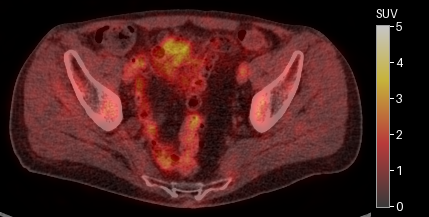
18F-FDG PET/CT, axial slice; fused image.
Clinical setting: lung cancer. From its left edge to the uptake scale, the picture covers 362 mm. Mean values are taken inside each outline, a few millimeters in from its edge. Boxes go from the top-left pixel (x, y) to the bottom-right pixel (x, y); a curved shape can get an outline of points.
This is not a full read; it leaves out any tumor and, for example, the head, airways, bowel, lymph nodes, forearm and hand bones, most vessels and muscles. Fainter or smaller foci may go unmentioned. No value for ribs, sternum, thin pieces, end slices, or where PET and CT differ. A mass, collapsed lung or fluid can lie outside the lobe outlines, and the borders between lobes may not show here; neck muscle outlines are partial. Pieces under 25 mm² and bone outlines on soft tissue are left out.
Pelvic level.
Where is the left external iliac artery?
At (240, 61) to (248, 69).
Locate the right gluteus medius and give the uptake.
At (26, 58) to (75, 131) and (86, 134) to (97, 139); mean SUV 0.9.
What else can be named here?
Right iliopsoas muscle: outline (66, 35) (77, 38) (99, 57) (119, 60) (122, 66) (119, 82) (112, 88) (104, 85) (75, 50) (64, 42); mean SUV 0.9
Right external iliac artery: (124, 63) to (129, 68)
Left iliac bone: (250, 50) to (303, 131); mean SUV 1.3
Right iliac bone: (64, 50) to (122, 129); mean SUV 1.3
Left gluteus minimus: outline (312, 54) (319, 55) (314, 93) (296, 116) (281, 123) (300, 91) (307, 60); mean SUV 0.9
Right gluteus minimus: outline (50, 50) (57, 52) (66, 82) (89, 122) (75, 116) (56, 94) (50, 77); mean SUV 1.2
Left gluteus maximus: outline (338, 123) (342, 134) (339, 143) (328, 153) (283, 163) (248, 182) (235, 183) (244, 167) (272, 147) (291, 143); mean SUV 0.7
Right external iliac vein: (123, 69) to (132, 82)
Right gluteus maximus: outline (32, 124) (108, 152) (139, 175) (142, 183) (135, 185) (89, 163) (39, 153) (30, 140); mean SUV 0.7
Left iliopsoas muscle: (247, 35) to (306, 85); mean SUV 1.0
Left external iliac vein: (236, 70) to (246, 83)
Sacrum: outline (143, 175) (180, 184) (231, 180) (222, 190) (207, 191) (196, 199) (194, 191) (178, 191) (177, 196) (172, 196) (160, 186) (147, 185); mean SUV 0.6
Left gluteus medius: (275, 52) to (343, 140); mean SUV 0.9